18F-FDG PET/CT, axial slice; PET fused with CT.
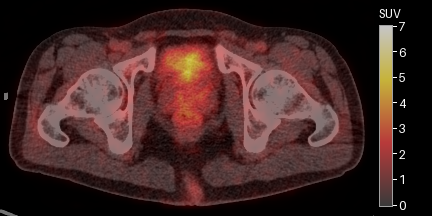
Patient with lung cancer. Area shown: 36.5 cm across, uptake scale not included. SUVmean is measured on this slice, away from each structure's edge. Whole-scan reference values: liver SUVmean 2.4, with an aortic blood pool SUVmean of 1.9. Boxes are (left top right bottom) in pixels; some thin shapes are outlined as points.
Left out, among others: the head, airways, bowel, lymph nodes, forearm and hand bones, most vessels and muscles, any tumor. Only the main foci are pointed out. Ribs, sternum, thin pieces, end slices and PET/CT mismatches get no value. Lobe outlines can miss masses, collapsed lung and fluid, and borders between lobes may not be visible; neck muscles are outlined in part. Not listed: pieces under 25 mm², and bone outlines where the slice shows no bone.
The slice passes through the pelvis.
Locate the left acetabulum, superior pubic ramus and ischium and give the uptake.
Outline 216,45 261,68 249,85 248,95 261,110 277,117 278,124 269,133 260,152 245,149 241,79 237,73 219,69 215,58; SUVmean about 1.0.
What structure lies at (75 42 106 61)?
Right iliopsoas, SUVmean about 0.7.
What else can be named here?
Urinary bladder: (157 47 213 84); peak SUV 5.3 in this picture
Left femoral artery: (258 40 266 50)
Right femoral artery: (108 39 118 49)
Right femur: (37 68 122 146); SUVmean about 0.6
Left femoral vein: (245 42 257 53)
Left gluteus maximus: (205 143 348 186); SUVmean about 0.6
Left iliopsoas: (270 43 301 69); SUVmean about 0.9
Right acetabulum, superior pubic ramus and ischium: outline 150,48 155,48 154,69 139,73 134,80 131,147 126,152 113,153 108,150 107,134 95,121 113,111 123,110 127,104 127,86 113,66 140,56; SUVmean about 1.1
Right gluteus maximus: (27 142 171 189); SUVmean about 0.6
Right external iliac or femoral vein: (119 40 131 52)
Left femur: (253 69 338 146); SUVmean about 0.6
Increased uptake in or close to the urinary bladder lies at (176 54 201 79); peak SUV 5.3 in this picture.